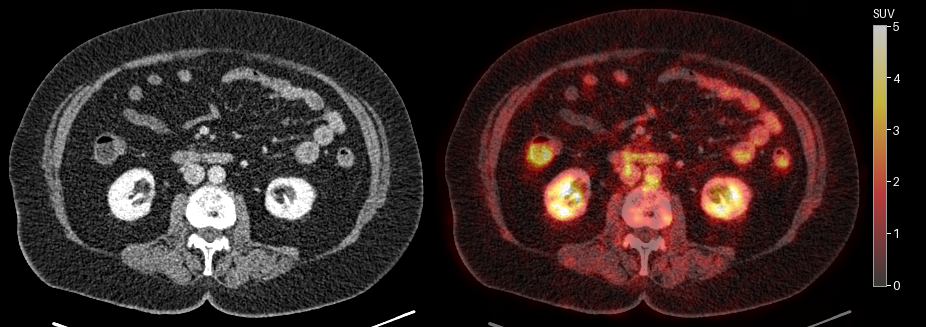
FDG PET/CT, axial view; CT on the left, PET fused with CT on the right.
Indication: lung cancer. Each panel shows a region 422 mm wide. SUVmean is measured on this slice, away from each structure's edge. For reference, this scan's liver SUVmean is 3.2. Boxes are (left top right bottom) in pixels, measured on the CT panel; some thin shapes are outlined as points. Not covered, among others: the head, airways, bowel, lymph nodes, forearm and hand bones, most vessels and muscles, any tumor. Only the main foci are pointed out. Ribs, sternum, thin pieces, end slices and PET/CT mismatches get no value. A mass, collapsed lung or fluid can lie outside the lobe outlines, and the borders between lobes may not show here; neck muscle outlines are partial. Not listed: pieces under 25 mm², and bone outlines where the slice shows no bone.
The slice passes through the abdomen.
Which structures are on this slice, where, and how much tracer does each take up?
Structures:
Left kidney: (265 177 315 220); SUVmean 3.2, similar to the liver
Right kidney: (108 168 153 220); SUVmean 3.5, similar to the liver
Aorta: (208 165 225 183); SUVmean 2.5, below the liver
Inferior vena cava: (183 165 204 183); SUVmean 2.6, below the liver
Left deep back muscles: (216 248 284 286); SUVmean 1.0
Right deep back muscles: (128 244 201 281); SUVmean 0.8
Left psoas: (237 204 248 237)
Right psoas: (169 194 184 232); SUVmean 1.2
Vertebrae (parts of two levels): (186 197 235 227) and (188 234 196 246) and (222 238 230 249) and (194 239 222 273)
Increased uptake in or close to the left kidney lies at (296 194 300 198); peak above SUV 5, the top of the scale. Increased uptake in or close to the right kidney lies at (124 209 131 214) and (125 185 134 194); highest among them: peak above SUV 5, the top of the scale.